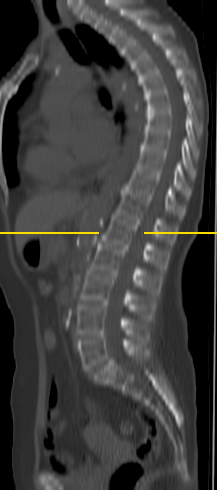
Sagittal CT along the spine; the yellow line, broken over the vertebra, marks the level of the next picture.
The slice is at L1.
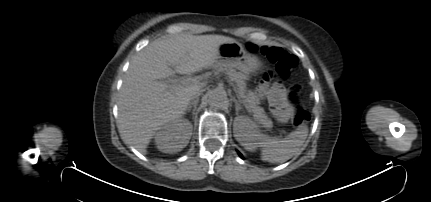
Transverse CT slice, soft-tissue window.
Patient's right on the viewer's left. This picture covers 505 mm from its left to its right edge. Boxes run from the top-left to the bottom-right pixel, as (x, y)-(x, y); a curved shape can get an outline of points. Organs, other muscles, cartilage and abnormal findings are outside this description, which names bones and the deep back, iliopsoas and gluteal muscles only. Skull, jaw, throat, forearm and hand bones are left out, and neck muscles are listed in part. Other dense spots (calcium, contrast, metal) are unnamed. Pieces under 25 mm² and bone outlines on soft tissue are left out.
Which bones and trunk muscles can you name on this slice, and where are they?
[{"structure": "part of T12", "location": "(202, 152)-(220, 173)"}, {"structure": "L1", "location": "(199, 112)-(226, 156)"}, {"structure": "left rib 7", "location": "(293, 47)-(303, 57)"}, {"structure": "left rib 8", "location": "(309, 69)-(314, 78)"}, {"structure": "left rib 9", "location": "(315, 91)-(318, 101)"}, {"structure": "left rib 10", "location": "(312, 118)-(317, 132)"}, {"structure": "left rib 11", "location": "(274, 162)-(288, 170)"}, {"structure": "left rib 12", "location": "(236, 158)-(244, 163)"}, {"structure": "right rib 7", "location": "(136, 41)-(146, 50)"}, {"structure": "right rib 8", "location": "(123, 62)-(127, 70)"}, {"structure": "right rib 9", "location": "(117, 80)-(120, 88)"}, {"structure": "right rib 10", "location": "(113, 105)-(116, 116)"}, {"structure": "right rib 11", "location": "(131, 147)-(145, 160)"}, {"structure": "right rib 12", "location": "(177, 156)-(187, 160)"}, {"structure": "left humerus", "location": "(390, 122)-(404, 137)"}, {"structure": "right humerus", "location": "(24, 148)-(39, 162)"}, {"structure": "left paraspinal muscles", "location": "(216, 158)-(261, 182)"}, {"structure": "right paraspinal muscles", "location": "(160, 159)-(206, 178)"}]